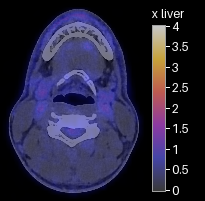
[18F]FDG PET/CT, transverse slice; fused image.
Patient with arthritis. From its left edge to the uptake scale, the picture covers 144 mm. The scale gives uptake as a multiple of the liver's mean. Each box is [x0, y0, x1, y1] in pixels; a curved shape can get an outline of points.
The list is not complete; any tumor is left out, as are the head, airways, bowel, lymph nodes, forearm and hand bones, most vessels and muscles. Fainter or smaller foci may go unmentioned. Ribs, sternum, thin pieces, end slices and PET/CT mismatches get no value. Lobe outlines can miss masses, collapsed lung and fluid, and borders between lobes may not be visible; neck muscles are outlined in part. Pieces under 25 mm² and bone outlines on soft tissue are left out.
Level of the middle cervical spine.
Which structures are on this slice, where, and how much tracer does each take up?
Cervical vertebra: [46, 112, 100, 149]; mean uptake 0.6 times the liver's